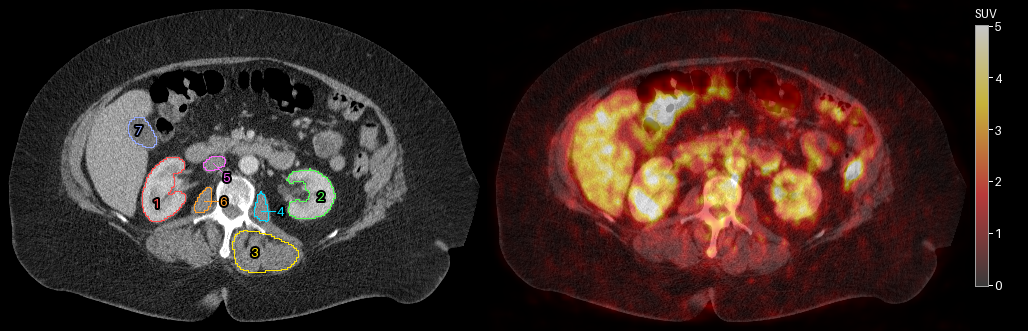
FDG PET/CT, axial slice; CT on the left, PET fused with CT on the right.
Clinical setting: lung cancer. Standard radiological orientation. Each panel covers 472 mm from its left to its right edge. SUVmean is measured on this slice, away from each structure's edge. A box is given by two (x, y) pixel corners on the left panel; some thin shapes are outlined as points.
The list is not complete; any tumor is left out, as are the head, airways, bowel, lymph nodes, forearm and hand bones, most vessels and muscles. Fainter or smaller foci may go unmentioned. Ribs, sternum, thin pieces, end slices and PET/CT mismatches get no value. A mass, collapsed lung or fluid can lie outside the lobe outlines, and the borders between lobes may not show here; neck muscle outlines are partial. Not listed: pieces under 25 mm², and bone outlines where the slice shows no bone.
The slice passes through the abdomen.
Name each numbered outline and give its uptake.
1: right kidney, SUVmean about 4.4
2: left kidney, SUVmean about 3.0
3: left deep back muscles, SUVmean about 1.1
4: left psoas, SUVmean about 1.3
5: inferior vena cava, SUVmean about 2.1
6: right psoas, SUVmean about 1.4
7: gallbladder, SUVmean about 1.9
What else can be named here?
Liver: (86, 90)-(151, 215); SUVmean about 3.4
Pancreas: (209, 136)-(234, 152); SUVmean about 2.5
Aorta: (239, 156)-(258, 173); SUVmean about 3.1
Right deep back muscles: (151, 224)-(221, 264); SUVmean about 1.1
Vertebra: outline (229, 176) (244, 177) (254, 188) (253, 200) (245, 213) (248, 220) (264, 232) (243, 221) (231, 230) (228, 253) (223, 257) (220, 250) (225, 240) (225, 225) (213, 216) (194, 221) (217, 209) (217, 185); SUVmean about 3.5
On PET there is increased uptake at (288, 188)-(292, 196), in or next to the left kidney (peak over SUV 5, where the scale ends). On PET there is increased uptake at (148, 192)-(170, 217) and (161, 176)-(169, 183), in or next to the right kidney (highest among them: peak over SUV 5, where the scale ends).
There is increased uptake outside the named organs at (359, 162)-(372, 178) (peak over SUV 5, where the scale ends). Uptake is also increased at (163, 95)-(201, 124) and (159, 115)-(166, 120) (brightest of these: peak over SUV 5, where the scale ends).